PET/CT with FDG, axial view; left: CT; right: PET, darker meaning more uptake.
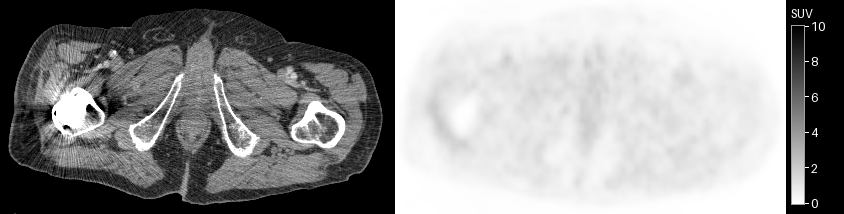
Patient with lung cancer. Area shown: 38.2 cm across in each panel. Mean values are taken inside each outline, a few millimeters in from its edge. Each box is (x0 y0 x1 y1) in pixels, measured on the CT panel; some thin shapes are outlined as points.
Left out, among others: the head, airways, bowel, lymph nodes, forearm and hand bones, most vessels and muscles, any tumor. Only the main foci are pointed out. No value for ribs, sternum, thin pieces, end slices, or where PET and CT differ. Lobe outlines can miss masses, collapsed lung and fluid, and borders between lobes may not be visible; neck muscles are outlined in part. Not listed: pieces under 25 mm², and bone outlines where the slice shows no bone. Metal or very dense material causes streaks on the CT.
Pelvic level.
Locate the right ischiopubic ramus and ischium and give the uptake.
Outline 180,73 183,73 183,78 163,126 152,146 139,151 131,138 130,125 149,116 162,103; mean SUV 0.9.
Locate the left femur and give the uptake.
At (292 101 345 148); mean SUV 0.8.
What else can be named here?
Left gluteus maximus: (210 155 330 192); mean SUV 1.0
Left ischiopubic ramus and ischium: outline 214,73 221,79 233,114 258,138 249,154 243,157 234,154 225,140 224,124 213,88; mean SUV 1.0
Right gluteus maximus: (54 145 161 183); mean SUV 0.9
Left iliopsoas muscle: (305 93 312 100)
Right femur: (52 87 103 137); mean SUV 0.5